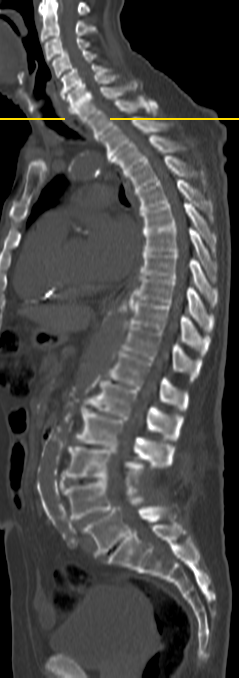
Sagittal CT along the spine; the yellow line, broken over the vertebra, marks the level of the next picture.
The line runs through the body of T1.
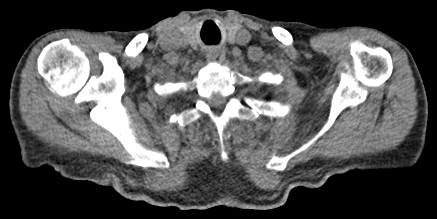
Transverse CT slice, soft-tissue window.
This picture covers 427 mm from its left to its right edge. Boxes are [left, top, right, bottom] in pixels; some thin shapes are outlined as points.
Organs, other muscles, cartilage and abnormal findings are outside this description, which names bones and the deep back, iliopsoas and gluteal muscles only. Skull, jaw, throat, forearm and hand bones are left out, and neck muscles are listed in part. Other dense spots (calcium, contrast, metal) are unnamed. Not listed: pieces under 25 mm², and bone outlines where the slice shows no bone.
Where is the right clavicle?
At [126, 32, 147, 55].
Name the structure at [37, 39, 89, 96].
Right humerus.
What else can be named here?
Right scapula: outline 100,52 113,56 121,70 123,91 119,103 127,110 124,113 129,114 127,121 137,124 133,127 135,142 161,155 166,166 150,167 132,162 118,139 91,118 91,104 74,101 90,77 99,77 103,73
Left ribs: [260, 72, 282, 82] and [234, 75, 245, 81] and [244, 98, 288, 116]
Right ribs: [154, 83, 185, 93] and [169, 114, 179, 121]
Right deep back muscles: [185, 119, 215, 152]
Part of T2: outline 231,100 238,100 240,105 253,109 258,116 255,119 229,116 220,133 214,119 219,119 225,113 and [179, 109, 199, 125] and [197, 102, 208, 111]
T1 vertebra: [199, 74, 233, 96]
Left scapula: outline 343,73 366,88 364,100 341,111 317,145 296,154 296,158 291,158 282,170 271,168 268,164 274,157 292,154 309,137 322,130 329,120 332,100
Left humerus: [348, 42, 392, 86]
Left clavicle: [272, 26, 291, 44]
Left deep back muscles: [228, 119, 259, 153]
Part of C7: [199, 63, 228, 76]